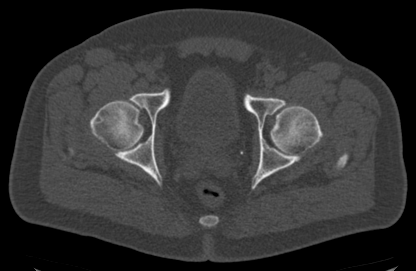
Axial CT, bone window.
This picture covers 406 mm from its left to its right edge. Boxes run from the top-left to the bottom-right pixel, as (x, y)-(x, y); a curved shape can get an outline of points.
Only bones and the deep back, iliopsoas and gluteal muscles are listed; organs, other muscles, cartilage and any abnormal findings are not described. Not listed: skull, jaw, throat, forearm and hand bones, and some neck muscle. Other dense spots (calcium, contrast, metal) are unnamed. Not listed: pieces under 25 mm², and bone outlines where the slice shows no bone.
The slice passes through the pelvis.
[{"structure": "left hip bone around the acetabulum", "location": "outline (245, 93) (284, 101) (281, 108) (267, 116) (264, 129) (270, 143) (273, 142) (270, 132) (277, 146) (299, 156) (286, 168) (263, 177) (255, 188) (251, 186) (251, 180) (259, 165) (259, 130) (253, 113) (243, 105)"}, {"structure": "right hip bone around the acetabulum", "location": "outline (165, 89) (170, 90) (170, 100) (156, 116) (153, 141) (155, 162) (161, 175) (157, 183) (147, 172) (120, 159) (116, 153) (135, 143) (142, 127) (147, 128) (147, 112) (131, 105) (131, 96)"}, {"structure": "coccyx or lowest sacrum", "location": "(199, 215)-(218, 226)"}, {"structure": "left femur", "location": "(270, 105)-(323, 155) and (334, 151)-(348, 169)"}, {"structure": "right femur", "location": "(89, 100)-(143, 151)"}, {"structure": "left gluteus maximus", "location": "(231, 169)-(370, 236)"}, {"structure": "right gluteus maximus", "location": "(45, 161)-(186, 236)"}, {"structure": "right gluteus medius", "location": "(46, 106)-(73, 160)"}, {"structure": "left gluteus minimus", "location": "(333, 120)-(339, 145)"}, {"structure": "right gluteus minimus", "location": "(68, 129)-(87, 154)"}, {"structure": "left iliopsoas", "location": "(279, 72)-(326, 102)"}, {"structure": "right iliopsoas", "location": "(99, 61)-(136, 89)"}]